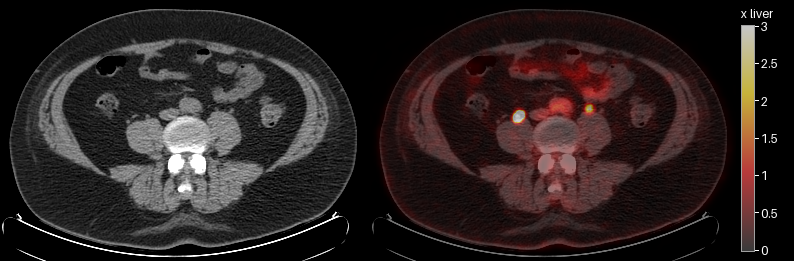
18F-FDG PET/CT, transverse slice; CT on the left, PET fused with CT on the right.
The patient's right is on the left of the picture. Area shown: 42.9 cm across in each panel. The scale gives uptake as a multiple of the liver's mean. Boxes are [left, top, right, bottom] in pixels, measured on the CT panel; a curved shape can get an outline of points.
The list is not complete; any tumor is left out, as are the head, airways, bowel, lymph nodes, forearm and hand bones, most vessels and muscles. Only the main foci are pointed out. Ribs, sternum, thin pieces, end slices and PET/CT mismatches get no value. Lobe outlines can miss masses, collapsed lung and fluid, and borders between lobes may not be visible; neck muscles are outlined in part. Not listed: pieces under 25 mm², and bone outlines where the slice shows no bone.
The slice passes through the abdomen.
| Structure | Location | Uptake |
|---|---|---|
| aorta | [181, 98, 194, 106] | - |
| left common iliac artery | [192, 102, 200, 111] | - |
| inferior vena cava | [160, 107, 178, 119] | - |
| left deep back muscles | [193, 167, 239, 210] | mean uptake 0.3 times the liver's |
| right deep back muscles | [131, 172, 178, 210] | mean uptake 0.3 times the liver's |
| left psoas | [209, 112, 238, 153] | mean uptake 0.3 times the liver's |
| right psoas | [128, 120, 161, 155] | mean uptake 0.3 times the liver's |
| vertebrae (parts of two levels) | outline 187,148 194,150 202,148 200,153 204,159 204,171 202,173 200,172 200,163 193,156 196,153 191,150 180,151 178,153 179,157 173,163 173,171 169,170 169,159 175,154 172,150 and [174, 159, 182, 171] and [191, 159, 199, 172] and [178, 182, 190, 191] | - |
Further areas of uptake in the abdomen or pelvis: [143, 110, 154, 122] and [216, 105, 222, 111]; brightest of these: peak above 3 times the liver's mean, the top of the scale.